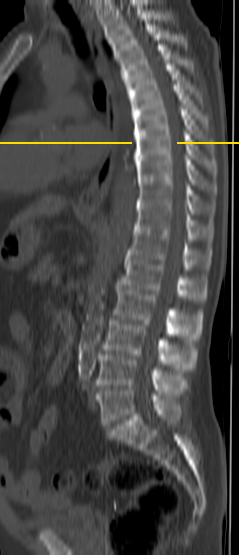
The yellow line on this side view shows where the following axial slice lies.
The line crosses the T8 vertebral body.
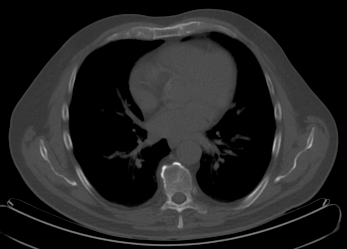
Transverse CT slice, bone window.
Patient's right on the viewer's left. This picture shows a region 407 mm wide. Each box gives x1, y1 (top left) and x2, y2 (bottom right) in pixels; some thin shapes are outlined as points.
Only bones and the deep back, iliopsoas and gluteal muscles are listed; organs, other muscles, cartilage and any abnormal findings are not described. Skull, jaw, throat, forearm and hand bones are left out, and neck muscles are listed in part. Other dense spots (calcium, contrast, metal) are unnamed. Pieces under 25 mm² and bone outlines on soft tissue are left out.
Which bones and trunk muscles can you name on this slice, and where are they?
The part of T7 is at x1=178 y1=216 x2=182 y2=228. The T8 vertebra is at x1=160 y1=162 x2=206 y2=213. Left 5th rib at x1=266 y1=75 x2=273 y2=93. Left 6th rib at x1=275 y1=104 x2=280 y2=120. Left 7th rib: x1=272 y1=134 x2=280 y2=157. Left 8th rib at outline 266,177 267,182 258,196 248,206 235,209 and x1=193 y1=189 x2=196 y2=194. Right 5th rib at x1=69 y1=69 x2=75 y2=92. Right 6th rib: x1=62 y1=105 x2=68 y2=121. Right 7th rib: x1=64 y1=133 x2=72 y2=150. The right 8th rib is at x1=76 y1=168 x2=93 y2=195. Sternum at x1=150 y1=24 x2=182 y2=38. The left scapula is at outline 312,129 313,129 313,139 311,146 299,154 296,159 294,168 285,176 275,182 274,181 277,177 286,174 291,169 294,163 295,157 305,147 308,136. Right scapula at x1=39 y1=141 x2=76 y2=185. The left deep back muscles are at x1=184 y1=211 x2=216 y2=225. The right deep back muscles are at x1=140 y1=211 x2=176 y2=226.